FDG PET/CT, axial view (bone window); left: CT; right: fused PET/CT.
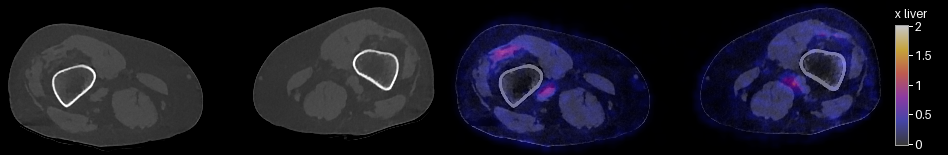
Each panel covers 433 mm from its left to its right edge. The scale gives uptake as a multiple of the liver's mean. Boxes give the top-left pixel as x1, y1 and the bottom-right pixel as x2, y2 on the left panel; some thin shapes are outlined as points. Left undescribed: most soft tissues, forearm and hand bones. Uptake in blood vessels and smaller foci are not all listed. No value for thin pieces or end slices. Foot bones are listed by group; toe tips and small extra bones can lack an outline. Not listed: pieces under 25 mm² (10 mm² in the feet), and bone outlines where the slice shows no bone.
Thigh level.
Left femur, x1=353 y1=48 x2=399 y2=90, mean uptake 0.1 times the liver's. Right femur x1=52 y1=64 x2=95 y2=106: mean uptake 0.1 times the liver's.